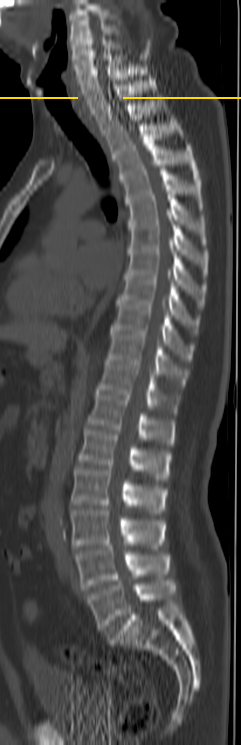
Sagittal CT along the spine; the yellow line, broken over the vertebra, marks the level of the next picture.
The line crosses the C7 vertebral body.
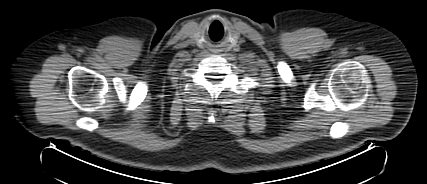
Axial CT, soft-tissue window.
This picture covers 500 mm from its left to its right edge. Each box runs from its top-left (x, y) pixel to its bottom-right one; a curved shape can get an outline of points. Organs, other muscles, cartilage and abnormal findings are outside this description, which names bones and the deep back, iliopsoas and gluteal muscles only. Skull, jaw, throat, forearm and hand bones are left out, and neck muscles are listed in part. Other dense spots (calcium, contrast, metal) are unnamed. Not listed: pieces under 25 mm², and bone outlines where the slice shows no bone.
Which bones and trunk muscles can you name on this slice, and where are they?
Labeled structures:
- C7 vertebra: (183, 57) to (243, 97)
- Part of T1: (226, 76) to (247, 93) and (209, 116) to (213, 121)
- Left 1st rib: (241, 77) to (258, 86)
- Left clavicle: (278, 64) to (292, 83)
- Right clavicle: (125, 83) to (145, 110)
- Left humerus: (328, 61) to (368, 110)
- Right humerus: (68, 66) to (107, 111)
- Left scapula: (304, 84) to (336, 110) and (331, 122) to (349, 136)
- Right scapula: (77, 116) to (97, 129) and (114, 78) to (127, 105)
- Left deep back muscles: (220, 92) to (245, 126)
- Right deep back muscles: (185, 87) to (207, 121)